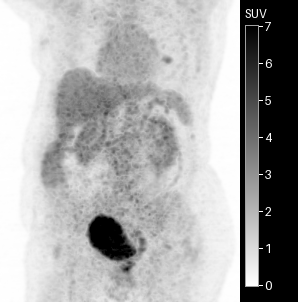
MIP of an FDG PET scan, seen from 25° left of the front (left anterior oblique), shoulders to thighs, in inverted gray scale.
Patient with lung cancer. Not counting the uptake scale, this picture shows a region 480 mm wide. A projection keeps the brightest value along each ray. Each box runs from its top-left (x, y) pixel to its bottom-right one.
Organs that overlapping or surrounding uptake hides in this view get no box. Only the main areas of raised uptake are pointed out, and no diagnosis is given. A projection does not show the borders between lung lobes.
Visible uptake, head to foot:
Liver: (53, 68) to (160, 138); around SUV 3.2 as projected
Spleen: (144, 89) to (192, 128); around SUV 2.1 as projected
Left kidney: (141, 112) to (180, 176); SUV up to 4.7 here
Right kidney: (69, 110) to (111, 168); SUV up to 4.5 here
Bladder: (85, 212) to (138, 263); peak above the display maximum of SUV 7
Further areas of uptake project over the abdomen or pelvis at (120, 259) to (133, 272); SUV up to 6.7 here.